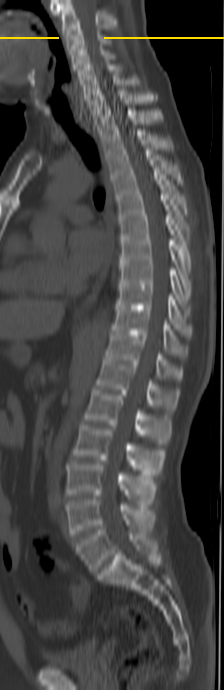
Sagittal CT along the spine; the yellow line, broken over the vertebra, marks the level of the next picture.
The line crosses the C3 vertebral body.
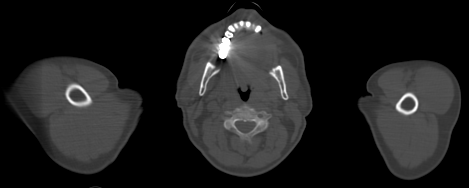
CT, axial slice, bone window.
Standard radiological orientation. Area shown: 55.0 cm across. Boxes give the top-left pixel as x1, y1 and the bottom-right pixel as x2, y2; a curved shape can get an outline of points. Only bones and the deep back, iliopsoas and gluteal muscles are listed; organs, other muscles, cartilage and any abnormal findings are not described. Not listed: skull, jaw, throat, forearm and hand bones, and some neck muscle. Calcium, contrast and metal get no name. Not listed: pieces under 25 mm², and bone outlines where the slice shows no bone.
Structures:
C3 vertebra: x1=224 y1=106 x2=270 y2=146
Left humerus: x1=396 y1=91 x2=418 y2=115
Right humerus: x1=64 y1=83 x2=91 y2=106